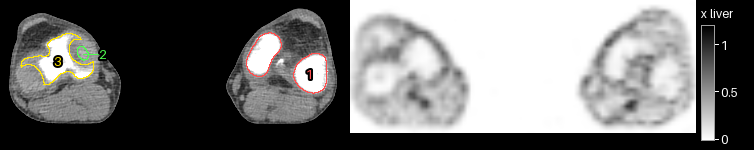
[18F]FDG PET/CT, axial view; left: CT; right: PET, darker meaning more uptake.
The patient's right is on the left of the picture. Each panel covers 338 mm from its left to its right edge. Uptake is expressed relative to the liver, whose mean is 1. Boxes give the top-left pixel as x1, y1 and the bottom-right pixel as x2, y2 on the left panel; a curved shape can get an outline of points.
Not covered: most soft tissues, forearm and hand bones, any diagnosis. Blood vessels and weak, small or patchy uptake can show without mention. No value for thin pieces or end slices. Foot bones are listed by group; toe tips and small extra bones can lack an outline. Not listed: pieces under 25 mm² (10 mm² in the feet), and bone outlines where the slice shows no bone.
Level of the knees.
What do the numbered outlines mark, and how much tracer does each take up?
1: left femur, mean uptake 0.2 times the liver's
2: right femur
3: right tibia, mean uptake 0.2 times the liver's